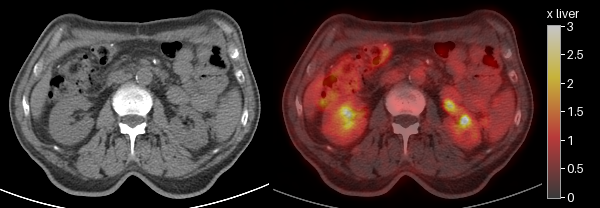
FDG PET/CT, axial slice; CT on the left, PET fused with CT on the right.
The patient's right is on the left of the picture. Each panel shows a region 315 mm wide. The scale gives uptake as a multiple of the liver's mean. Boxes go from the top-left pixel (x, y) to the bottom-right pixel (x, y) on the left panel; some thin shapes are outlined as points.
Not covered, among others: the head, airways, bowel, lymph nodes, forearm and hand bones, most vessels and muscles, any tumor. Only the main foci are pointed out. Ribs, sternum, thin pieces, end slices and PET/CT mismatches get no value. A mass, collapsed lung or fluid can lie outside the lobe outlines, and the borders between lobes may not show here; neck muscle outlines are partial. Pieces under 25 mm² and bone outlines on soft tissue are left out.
The slice passes through the abdomen.
Left kidney, (170, 106) to (206, 147), about 1.1 x liver. Right kidney, (48, 96) to (92, 144), about 1.3 x liver. Liver (31, 70) to (50, 117): mean uptake on this slice 0.9 times the whole liver's mean. The spleen is at (216, 91) to (241, 140), about 0.8 x liver. Aorta (136, 68) to (152, 85): about 0.8 x liver. IVC: (116, 73) to (131, 82). Left paraspinal muscles (137, 136) to (187, 175): about 0.3 x liver. Right paraspinal muscles, (79, 137) to (128, 175), about 0.3 x liver. Left psoas muscle: (153, 101) to (165, 125). Right psoas muscle, (97, 102) to (111, 126), about 0.3 x liver. Vertebra: (113, 89) to (151, 115) and outline (120, 124) (126, 125) (131, 129) (144, 124) (143, 132) (138, 133) (134, 137) (132, 151) (131, 138) (128, 133) (121, 131). Right rib: (23, 98) to (28, 114). Left ribs: (233, 51) to (238, 57) and (237, 72) to (244, 81) and (242, 112) to (247, 124).
On PET there is increased uptake at (173, 101) to (180, 109) and (186, 115) to (196, 126), in or next to the left kidney (highest among them: peak above the display maximum of 3 x liver). Increased uptake in or close to the right kidney lies at (68, 107) to (80, 127); peak above the display maximum of 3 x liver.